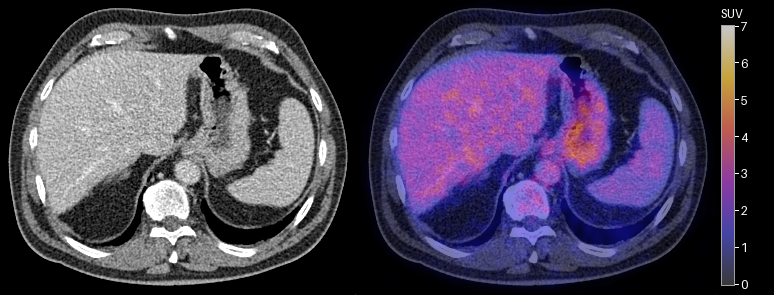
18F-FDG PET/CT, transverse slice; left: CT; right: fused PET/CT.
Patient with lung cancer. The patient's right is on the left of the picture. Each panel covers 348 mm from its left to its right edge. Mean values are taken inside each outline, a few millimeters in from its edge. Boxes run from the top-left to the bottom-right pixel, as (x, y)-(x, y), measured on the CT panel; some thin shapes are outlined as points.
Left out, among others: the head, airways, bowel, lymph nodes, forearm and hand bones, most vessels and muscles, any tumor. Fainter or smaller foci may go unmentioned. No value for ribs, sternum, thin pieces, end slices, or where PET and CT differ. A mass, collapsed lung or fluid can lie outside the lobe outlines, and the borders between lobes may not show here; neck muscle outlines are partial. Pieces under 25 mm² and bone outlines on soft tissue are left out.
Level of the lung bases and upper abdomen.
Right adrenal gland at (120, 168)-(130, 178). Liver, (37, 50)-(202, 212), SUVmean 2.7. The left lower lobe is at outline (202, 204) (217, 221) (236, 230) (261, 230) (273, 227) (291, 213) (293, 216) (272, 237) (253, 243) (230, 243) (217, 237) (208, 224). Right lower lobe: (113, 204)-(141, 244). Spleen, (228, 97)-(313, 206), SUVmean 2.0, below the liver. Stomach (185, 53)-(250, 175): SUVmean 2.7; in or next to it: peak SUV 4.6 in this picture. The aorta is at (174, 159)-(199, 183), SUVmean 2.4, similar to the liver. Inferior vena cava, (139, 137)-(162, 155), SUVmean 2.0, below the liver. The left deep back muscles are at (179, 239)-(226, 266), SUVmean 0.7. Right deep back muscles, (116, 239)-(167, 266), SUVmean 0.8. The vertebrae (parts of two levels) are at (147, 181)-(189, 220) and (151, 227)-(193, 244) and (170, 253)-(176, 261), SUVmean 2.3. The right ribs are at (42, 79)-(53, 98) and (30, 127)-(36, 146) and (36, 174)-(44, 201) and (65, 236)-(106, 257). Left ribs at (311, 88)-(321, 109) and (320, 141)-(326, 163) and (296, 196)-(313, 223) and (218, 243)-(256, 255).